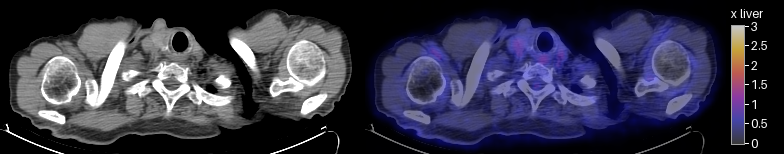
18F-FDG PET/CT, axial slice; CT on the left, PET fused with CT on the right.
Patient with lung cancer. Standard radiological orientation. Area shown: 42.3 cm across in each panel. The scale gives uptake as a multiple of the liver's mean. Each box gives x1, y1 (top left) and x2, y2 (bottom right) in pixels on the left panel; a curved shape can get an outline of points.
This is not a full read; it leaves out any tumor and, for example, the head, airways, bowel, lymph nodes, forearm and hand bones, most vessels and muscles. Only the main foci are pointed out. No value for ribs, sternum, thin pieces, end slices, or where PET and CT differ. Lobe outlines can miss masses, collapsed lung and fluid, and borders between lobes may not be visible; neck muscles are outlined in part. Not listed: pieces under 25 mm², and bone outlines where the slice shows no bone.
Lower neck and top of the chest.
[{"structure": "left thyroid lobe", "location": "x1=192 y1=42 x2=199 y2=52"}, {"structure": "right thyroid lobe", "location": "x1=154 y1=37 x2=161 y2=47"}, {"structure": "left deep back muscles", "location": "x1=174 y1=99 x2=197 y2=118", "uptake": "mean uptake 0.4 times the liver's"}, {"structure": "right deep back muscles", "location": "x1=143 y1=94 x2=163 y2=114", "uptake": "mean uptake 0.4 times the liver's"}, {"structure": "left clavicle", "location": "x1=233 y1=40 x2=255 y2=69"}, {"structure": "right clavicle", "location": "outline 118,44 123,48 110,90 103,102 97,108 91,109 88,106 95,102 102,75"}, {"structure": "left humerus", "location": "x1=287 y1=41 x2=325 y2=86", "uptake": "mean uptake 0.2 times the liver's"}, {"structure": "right humerus", "location": "x1=41 y1=57 x2=80 y2=104", "uptake": "mean uptake 0.2 times the liver's"}, {"structure": "left scapula", "location": "x1=270 y1=77 x2=303 y2=95 and x1=302 y1=93 x2=326 y2=113", "uptake": "mean uptake 0.3 times the liver's"}, {"structure": "right scapula", "location": "x1=85 y1=80 x2=97 y2=105 and x1=40 y1=109 x2=64 y2=122"}, {"structure": "vertebrae (parts of two levels)", "location": "x1=158 y1=63 x2=186 y2=82 and outline 154,81 159,81 169,91 174,91 182,85 189,89 175,100 168,111 163,96 152,84 and x1=139 y1=87 x2=150 y2=96 and x1=188 y1=92 x2=200 y2=104", "uptake": "mean uptake 0.5 times the liver's"}, {"structure": "right ribs", "location": "x1=152 y1=62 x2=162 y2=71 and x1=123 y1=71 x2=137 y2=80 and x1=129 y1=79 x2=150 y2=93"}, {"structure": "left ribs", "location": "x1=215 y1=77 x2=229 y2=87 and outline 191,82 207,93 225,97 228,101 219,105 206,102 196,92"}]